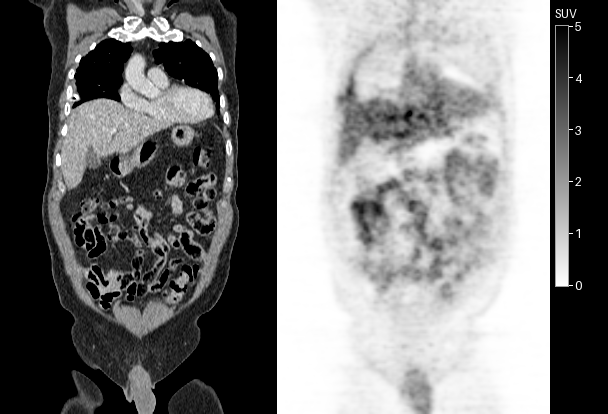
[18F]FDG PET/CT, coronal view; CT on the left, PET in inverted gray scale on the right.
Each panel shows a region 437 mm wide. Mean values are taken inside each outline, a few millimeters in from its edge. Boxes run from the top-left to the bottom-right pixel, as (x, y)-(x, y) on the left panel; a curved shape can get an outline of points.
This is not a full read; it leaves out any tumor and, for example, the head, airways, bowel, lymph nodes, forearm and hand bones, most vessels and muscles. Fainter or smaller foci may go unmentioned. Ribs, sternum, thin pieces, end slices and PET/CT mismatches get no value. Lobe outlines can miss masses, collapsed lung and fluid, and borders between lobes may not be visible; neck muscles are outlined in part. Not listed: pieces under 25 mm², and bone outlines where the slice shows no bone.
The plane lies in the front part of the trunk.
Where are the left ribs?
At (170, 28)-(181, 40) and (196, 41)-(200, 46) and (210, 52)-(213, 59) and (217, 67)-(221, 80) and (220, 96)-(224, 106) and (224, 112)-(228, 123) and (227, 140)-(231, 153).
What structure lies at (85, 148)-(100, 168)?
Gallbladder, SUVmean 0.7.
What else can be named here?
Liver: (60, 99)-(169, 188); SUVmean 2.5
Right upper lobe: (74, 39)-(131, 81); SUVmean 0.8
Right ribs: (108, 28)-(120, 38) and (90, 43)-(94, 50) and (76, 56)-(80, 61) and (69, 69)-(73, 78) and (67, 86)-(71, 96) and (65, 103)-(69, 115) and (62, 126)-(65, 134) and (56, 154)-(59, 164)
Sternum: (132, 26)-(162, 40)
Left ventricle: (175, 90)-(208, 117); SUVmean 2.1
Right clavicle: (124, 17)-(140, 31); SUVmean 1.6
Left clavicle: (154, 17)-(167, 31); SUVmean 1.0
Stomach: (118, 139)-(158, 175) and (171, 126)-(193, 145); SUVmean 0.8
Right middle lobe: (73, 79)-(120, 106); SUVmean 0.9
Right atrium: (119, 84)-(145, 110); SUVmean 2.1
Portal and splenic vein: (109, 129)-(116, 134)
Left upper lobe: (154, 39)-(218, 108); SUVmean 0.6
Aorta: (124, 54)-(156, 96); SUVmean 2.2
Myocardium: (158, 84)-(213, 123); SUVmean 2.1
Main pulmonary artery: (147, 67)-(167, 89); SUVmean 2.0
Right ventricle: (142, 99)-(178, 121); SUVmean 2.9
A focus of increased uptake lies in the chest, right of the midline, next to a right rib and the right middle lobe, at (71, 88)-(74, 95); peak SUV 4.1 in this picture.
There is also increased uptake at (77, 204)-(86, 213) and (96, 202)-(103, 213) (brightest of these: peak SUV 4.6 in this picture), outside the named organs.